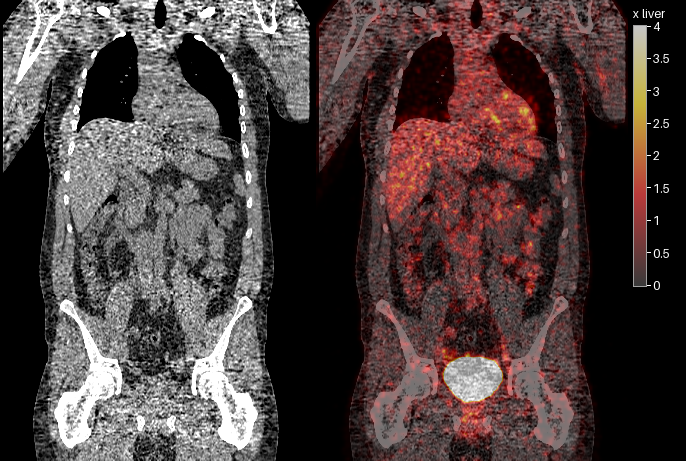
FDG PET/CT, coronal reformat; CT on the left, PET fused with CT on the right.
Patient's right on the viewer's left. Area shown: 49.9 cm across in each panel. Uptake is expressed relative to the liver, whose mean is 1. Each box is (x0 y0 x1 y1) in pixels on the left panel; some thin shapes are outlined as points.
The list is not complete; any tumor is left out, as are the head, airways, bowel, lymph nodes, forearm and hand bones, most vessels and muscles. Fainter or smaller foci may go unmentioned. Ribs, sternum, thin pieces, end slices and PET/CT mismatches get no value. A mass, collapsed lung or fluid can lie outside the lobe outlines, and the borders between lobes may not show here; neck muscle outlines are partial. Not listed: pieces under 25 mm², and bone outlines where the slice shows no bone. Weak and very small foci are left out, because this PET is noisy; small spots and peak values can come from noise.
The plane lies in the middle of the trunk.
Anatomy and uptake:
- Bladder: (133 381 176 397); peak above the display maximum of 4 x liver
- Liver: (68 120 163 233) and (201 142 228 157); mean uptake on this slice 1.1 times the whole liver's mean
- Lower lobe of the left lung: (236 140 239 142)
- Lower lobe of the right lung: outline 100,113 109,113 121,119 130,120 130,122 99,118 90,120 77,131 77,124 81,117
- Middle lobe of the right lung: (79 86 135 120); about 0.3 x liver
- Upper lobe of the left lung: (178 35 239 139); about 0.3 x liver
- Upper lobe of the right lung: (84 35 137 91); about 0.2 x liver
- Pancreas: (126 189 148 226) and (175 181 199 204); about 0.7 x liver
- Spleen: (234 176 244 197)
- Stomach with its contents: (170 152 217 180); about 0.7 x liver
- Left lobe of the thyroid: (168 4 174 15)
- Right lobe of the thyroid: (146 4 153 17)
- Heart muscle: outline 181,91 199,92 212,102 217,110 219,126 217,132 211,137 182,139 174,134 168,111 185,135 205,135 214,126 214,117 207,104 196,96 178,96 177,94; about 1.3 x liver
- Right atrium: (131 86 168 131); about 0.9 x liver
- Left ventricle: (168 94 213 135); about 1.2 x liver
- Aorta: (147 51 173 104) and (154 205 167 281); about 0.9 x liver
- Left common iliac artery: (159 284 168 302)
- Left external iliac artery: (185 342 190 349)
- Right iliac artery: (149 287 158 312)
- Right external iliac artery: (120 341 125 349)
- Left external iliac vein: (185 350 193 363)
- Right external iliac vein: (119 348 128 362); about 0.8 x liver
- IVC: (140 231 151 264) and (143 127 154 137)
- Portal or splenic vein: (117 165 143 185); about 0.6 x liver
- Pulmonary artery: (164 64 180 84); about 0.9 x liver
- Left gluteus medius: (235 312 258 382); about 0.2 x liver
- Right gluteus medius: (49 322 70 393); about 0.3 x liver
- Left gluteus minimus: (227 323 243 384); about 0.3 x liver
- Right gluteus minimus: (68 318 84 371); about 0.3 x liver
- Left iliopsoas muscle: (173 265 236 358); about 0.2 x liver
- Right iliopsoas muscle: (77 284 129 358); about 0.2 x liver
- Left iliac bone and acetabulum: outline 243,296 246,296 250,301 250,306 235,319 234,324 231,326 221,360 222,371 209,371 205,374 201,380 196,382 196,394 193,394 190,383 196,361 209,356 214,350 216,342 235,314 239,299; about 0.4 x liver
- Left ischiopubic ramus: (166 414 174 431)
- Right iliac bone and acetabulum: outline 65,299 71,301 76,315 81,319 100,355 107,359 116,360 121,375 121,390 119,393 115,394 116,388 106,375 90,371 91,363 84,344 82,329 74,318 60,308 60,304; about 0.5 x liver
- Right ischiopubic ramus: (136 416 144 431)
- Left clavicle: (200 7 213 17); about 0.2 x liver
- Right clavicle: (97 6 109 15)
- Left femur: (198 372 256 448); about 0.2 x liver
- Right femur: (54 372 114 447); about 0.2 x liver
- Left humerus: (252 0 276 33); about 0.1 x liver
- Right humerus: outline 38,0 62,0 62,14 48,29 36,58 16,84 16,76 24,50 37,21 35,4; about 0.2 x liver
- Right scapula: (72 6 79 15)
- Right ribs: (113 32 125 39) and (91 51 95 58) and (82 69 86 77) and (77 88 81 96) and (74 105 78 113) and (72 120 76 129) and (68 142 73 154) and (65 171 68 180) and (63 195 67 204) and (66 224 71 230)
- Left ribs: (194 35 205 43) and (220 54 223 62) and (232 73 236 81) and (238 89 242 97) and (240 105 243 115) and (241 121 243 132) and (243 143 248 157) and (246 171 249 183) and (247 198 250 207) and (246 228 250 238)
On PET there is increased uptake at (126 353 185 401), in or next to the bladder (peak above the display maximum of 4 x liver). The bladder's area of uptake on PET is larger than its outline on the CT.